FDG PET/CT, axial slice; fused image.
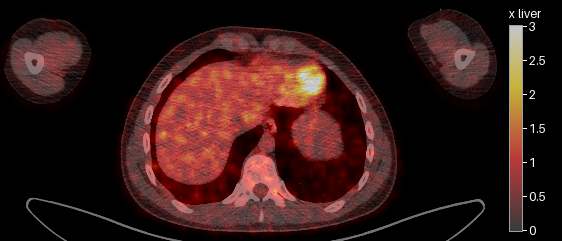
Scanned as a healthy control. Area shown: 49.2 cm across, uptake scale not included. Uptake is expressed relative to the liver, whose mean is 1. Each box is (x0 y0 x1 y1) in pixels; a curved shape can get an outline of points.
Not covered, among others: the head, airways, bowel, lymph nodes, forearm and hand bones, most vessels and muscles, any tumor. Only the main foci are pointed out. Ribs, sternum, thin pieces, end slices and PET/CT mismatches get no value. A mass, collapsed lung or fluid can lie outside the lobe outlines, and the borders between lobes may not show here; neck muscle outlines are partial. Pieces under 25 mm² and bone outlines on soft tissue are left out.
Lower chest and upper abdomen.
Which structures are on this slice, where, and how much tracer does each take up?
Liver, (156 64 263 181), here 1.0 times the whole liver's mean. Left lower lobe, (275 92 366 201), mean uptake 0.3 times the liver's. The right lower lobe is at outline 178,75 185,77 163,102 154,127 155,160 167,178 184,185 209,184 226,168 233,141 258,126 263,130 257,143 244,156 232,191 221,200 197,204 179,201 153,172 150,148 153,112 164,89, mean uptake 0.5 times the liver's. Right middle lobe: outline 215,49 228,50 232,57 209,62 186,75 181,74 196,58. Left upper lobe: (327 69 349 95). Spleen: (312 127 332 149). The myocardium is at outline 306,60 319,65 325,74 325,87 313,101 289,106 283,99 284,90 289,77, peak uptake 2.9 times the liver's mean. Left ventricle, (294 67 320 95), mean uptake 2.8 times the liver's. The right ventricle is at (261 60 302 93), mean uptake 1.1 times the liver's. Aorta, (258 135 275 152), mean uptake 0.8 times the liver's. Inferior vena cava (235 112 260 129): mean uptake 1.2 times the liver's. Left deep back muscles, (266 204 319 223), mean uptake 0.3 times the liver's. The right deep back muscles are at (206 204 257 221), mean uptake 0.3 times the liver's. Left humerus (454 48 474 69): mean uptake 0.3 times the liver's. The right humerus is at (24 52 43 73), mean uptake 0.3 times the liver's. Vertebra (235 156 283 206): mean uptake 1.0 times the liver's. The right ribs are at (157 74 171 92) and (144 107 153 122) and (143 133 150 152) and (146 165 156 184) and (223 184 242 203) and (172 200 191 212). Left ribs: (357 93 365 112) and (366 122 373 138) and (366 143 373 161) and (358 171 367 189) and (277 181 294 200) and (324 200 344 212).